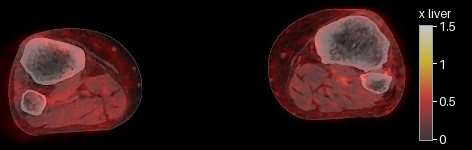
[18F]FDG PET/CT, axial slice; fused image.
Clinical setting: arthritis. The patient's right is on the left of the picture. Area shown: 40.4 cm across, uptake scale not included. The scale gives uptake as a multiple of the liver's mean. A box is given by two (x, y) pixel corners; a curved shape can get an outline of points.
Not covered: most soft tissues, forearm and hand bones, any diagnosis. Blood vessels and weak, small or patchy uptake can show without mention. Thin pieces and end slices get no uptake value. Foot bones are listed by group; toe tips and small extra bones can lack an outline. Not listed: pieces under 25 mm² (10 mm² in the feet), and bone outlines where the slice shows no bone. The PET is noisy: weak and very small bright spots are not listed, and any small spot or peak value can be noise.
At or near the knees.
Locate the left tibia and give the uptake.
At (316, 15)-(388, 71); mean uptake 0.1 times the liver's.
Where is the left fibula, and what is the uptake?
At (362, 69)-(393, 92); mean uptake 0.2 times the liver's.
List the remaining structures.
Right fibula: (21, 90)-(46, 114); mean uptake 0.2 times the liver's
Right tibia: (21, 36)-(84, 83); mean uptake 0.1 times the liver's